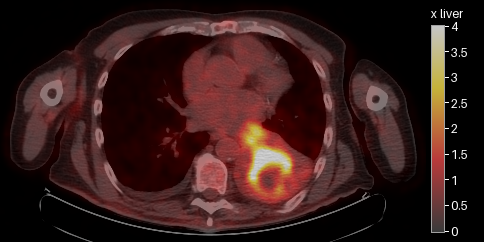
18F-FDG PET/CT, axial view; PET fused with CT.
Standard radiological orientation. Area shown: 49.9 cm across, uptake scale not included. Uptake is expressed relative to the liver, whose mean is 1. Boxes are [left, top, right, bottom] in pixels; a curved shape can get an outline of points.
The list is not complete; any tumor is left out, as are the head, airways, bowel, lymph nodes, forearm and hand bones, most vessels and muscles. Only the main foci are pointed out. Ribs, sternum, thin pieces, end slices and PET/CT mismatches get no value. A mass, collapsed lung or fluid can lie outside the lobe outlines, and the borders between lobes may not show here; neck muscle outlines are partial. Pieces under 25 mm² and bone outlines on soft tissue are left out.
The slice passes through the chest.
[{"structure": "lower lobe of the right lung", "location": "[103, 116, 187, 189] and [185, 133, 200, 153]", "uptake": "about 0.3 x liver"}, {"structure": "middle lobe of the right lung", "location": "[102, 38, 197, 124]", "uptake": "about 0.2 x liver"}, {"structure": "upper lobe of the left lung", "location": "[271, 37, 325, 141] and [305, 148, 309, 155]", "uptake": "about 0.3 x liver"}, {"structure": "upper lobe of the right lung", "location": "[155, 33, 209, 47]"}, {"structure": "heart muscle", "location": "[258, 68, 285, 100]"}, {"structure": "left atrium", "location": "[196, 90, 260, 128]", "uptake": "about 0.8 x liver"}, {"structure": "right atrium", "location": "[183, 53, 208, 97]", "uptake": "about 0.7 x liver"}, {"structure": "right ventricle", "location": "[228, 37, 268, 70]", "uptake": "about 0.7 x liver"}, {"structure": "aorta", "location": "[206, 56, 237, 83] and [216, 137, 239, 158]", "uptake": "about 0.8 x liver"}, {"structure": "left paraspinal muscles", "location": "[215, 210, 252, 223]", "uptake": "about 0.4 x liver"}, {"structure": "right paraspinal muscles", "location": "[167, 205, 204, 225]", "uptake": "about 0.5 x liver"}, {"structure": "left humerus", "location": "[367, 86, 386, 110]", "uptake": "about 0.3 x liver"}, {"structure": "right humerus", "location": "[40, 80, 62, 105]", "uptake": "about 0.3 x liver"}, {"structure": "sternum", "location": "[210, 21, 237, 34]"}, {"structure": "vertebrae (parts of two levels)", "location": "[197, 155, 226, 193] and [192, 199, 238, 213] and [207, 218, 211, 224]", "uptake": "about 0.9 x liver"}, {"structure": "right ribs", "location": "[114, 45, 130, 59] and [98, 72, 106, 87] and [94, 100, 101, 115] and [96, 129, 102, 146] and [105, 163, 121, 192]"}, {"structure": "left ribs", "location": "[281, 34, 289, 40] and [313, 61, 325, 78] and [324, 94, 331, 110] and [324, 127, 331, 146] and [314, 158, 325, 178] and outline 302,191 305,192 304,196 292,209 284,212 278,211"}]
Increased uptake in the chest, left of the midline covers [239, 121, 296, 200] (peak above the display maximum of 4 x liver).